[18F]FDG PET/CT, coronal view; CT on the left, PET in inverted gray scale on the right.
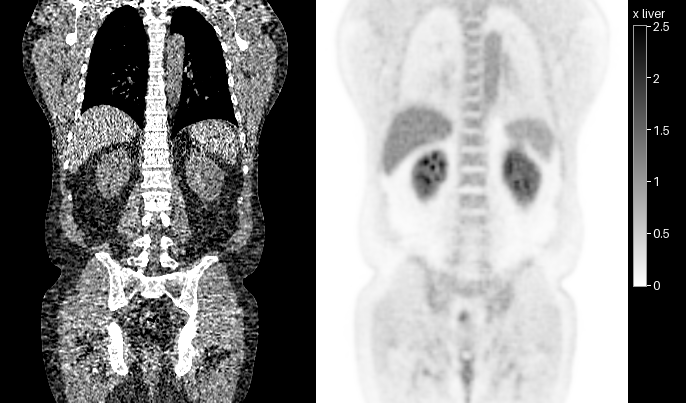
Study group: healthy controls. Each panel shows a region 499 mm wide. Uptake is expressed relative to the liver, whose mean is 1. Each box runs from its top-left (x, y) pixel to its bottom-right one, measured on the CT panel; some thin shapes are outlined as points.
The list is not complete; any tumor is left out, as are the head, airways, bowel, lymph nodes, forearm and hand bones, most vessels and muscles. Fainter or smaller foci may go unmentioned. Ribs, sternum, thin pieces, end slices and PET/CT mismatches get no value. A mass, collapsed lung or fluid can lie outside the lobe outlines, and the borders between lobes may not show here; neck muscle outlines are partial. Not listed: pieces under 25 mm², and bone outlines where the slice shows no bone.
The plane lies in the back part of the trunk.
The left kidney is at (186, 154) to (223, 201), mean uptake 1.5 times the liver's. Right kidney, (95, 149) to (130, 200), mean uptake 1.5 times the liver's. The liver is at (68, 107) to (135, 173), here 1.0 times the whole liver's mean. Left lower lobe, (172, 51) to (237, 137), mean uptake 0.3 times the liver's. Right lower lobe, (81, 51) to (146, 129), mean uptake 0.3 times the liver's. Left upper lobe (171, 9) to (224, 74): mean uptake 0.2 times the liver's. Right upper lobe, (89, 7) to (146, 66), mean uptake 0.2 times the liver's. Spleen, (189, 122) to (237, 165), mean uptake 0.7 times the liver's. The aorta is at (166, 37) to (184, 107), mean uptake 0.9 times the liver's. Left gluteus maximus, (200, 314) to (241, 402), mean uptake 0.3 times the liver's. Right gluteus maximus, (59, 297) to (103, 402), mean uptake 0.3 times the liver's. Left gluteus medius (200, 264) to (236, 343): mean uptake 0.3 times the liver's. The right gluteus medius is at (70, 258) to (106, 327), mean uptake 0.3 times the liver's. Left psoas, (171, 176) to (187, 242), mean uptake 0.2 times the liver's. The right psoas is at (120, 177) to (140, 235), mean uptake 0.2 times the liver's. Left ilium and ischium outline (204, 256) (216, 256) (217, 260) (196, 281) (196, 313) (193, 319) (196, 333) (191, 340) (194, 354) (191, 358) (189, 370) (178, 376) (174, 370) (179, 360) (178, 339) (181, 330) (190, 317) (178, 305) (187, 283) (186, 271) (199, 264): mean uptake 0.5 times the liver's. Right ilium (95, 252) to (123, 310): mean uptake 0.6 times the liver's. Right hip bone (106, 321) to (126, 374): mean uptake 0.4 times the liver's. Sacrum, (120, 268) to (186, 305), mean uptake 0.6 times the liver's. Left scapula at (235, 31) to (246, 50) and (222, 0) to (235, 28). Right scapula, outline (70, 0) (86, 1) (86, 5) (83, 6) (80, 11) (78, 12) (77, 18) (75, 21) (75, 31) (76, 34) (75, 35) (75, 40) (73, 41) (72, 44) (68, 44) (66, 41) (67, 34) (69, 34) (70, 32) (74, 31) (75, 18) (76, 17) (75, 7) (70, 2), mean uptake 0.3 times the liver's. The vertebrae (parts of 17 levels) are at (145, 0) to (150, 2) and (157, 0) to (164, 2) and (159, 0) to (172, 11) and (139, 3) to (153, 18) and (159, 15) to (164, 18) and (148, 19) to (164, 31) and (148, 34) to (164, 44) and (150, 47) to (162, 56) and (150, 59) to (162, 69) and (148, 72) to (163, 83) and (146, 86) to (164, 97) and (146, 100) to (166, 113) and (145, 116) to (166, 129) and (143, 133) to (166, 147) and (142, 151) to (168, 166) and (141, 171) to (170, 187) and (142, 192) to (170, 210) and (160, 212) to (168, 226) and (142, 214) to (150, 225) and (134, 234) to (150, 248) and (161, 236) to (172, 247) and (127, 251) to (147, 266) and (160, 254) to (177, 267), mean uptake 0.7 times the liver's. Right ribs: (129, 0) to (137, 6) and (101, 9) to (110, 17) and (143, 18) to (146, 22) and (89, 31) to (95, 39) and (85, 48) to (89, 56) and (81, 64) to (86, 72) and (79, 79) to (84, 87) and (77, 92) to (82, 102) and (75, 110) to (79, 119) and (68, 132) to (70, 140) and (64, 161) to (67, 168) and (68, 195) to (70, 200). Left ribs: outline (175, 0) (188, 0) (199, 3) (205, 10) (206, 14) (199, 8) (195, 8) (192, 5) (175, 5) and (165, 16) to (169, 21) and (214, 26) to (219, 34) and (221, 42) to (226, 50) and (226, 60) to (229, 68) and (228, 78) to (232, 85) and (231, 95) to (236, 105) and (235, 113) to (240, 121) and (241, 133) to (243, 143) and (244, 166) to (246, 172) and (238, 198) to (241, 203).
On PET there is increased uptake at (107, 160) to (111, 165), (109, 179) to (113, 182) and (115, 166) to (117, 169), in or next to the right kidney (highest among them: peak above 2.5 times the liver's mean, the top of the scale).